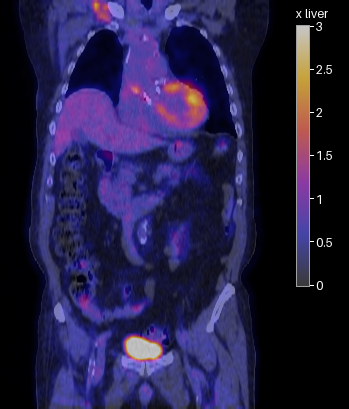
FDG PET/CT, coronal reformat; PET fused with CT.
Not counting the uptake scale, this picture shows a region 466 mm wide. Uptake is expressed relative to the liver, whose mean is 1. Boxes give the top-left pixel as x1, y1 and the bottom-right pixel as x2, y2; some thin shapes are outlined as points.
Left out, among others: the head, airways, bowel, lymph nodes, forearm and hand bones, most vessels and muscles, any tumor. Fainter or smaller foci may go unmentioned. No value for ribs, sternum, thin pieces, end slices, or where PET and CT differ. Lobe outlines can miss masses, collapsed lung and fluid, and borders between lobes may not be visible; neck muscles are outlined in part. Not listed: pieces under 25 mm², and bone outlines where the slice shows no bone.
The plane lies in the front part of the trunk.
On this slice:
Urinary bladder: x1=123 y1=337 x2=162 y2=358; peak above 3 times the liver's mean, the top of the scale
Gallbladder: x1=70 y1=128 x2=86 y2=143; mean uptake 0.7 times the liver's
Liver: x1=54 y1=87 x2=165 y2=155; mean uptake on this slice 0.9 times the whole liver's mean
Left lower lobe: x1=208 y1=122 x2=236 y2=136
Right middle lobe: x1=104 y1=87 x2=118 y2=105
Left upper lobe: x1=166 y1=25 x2=231 y2=124; mean uptake 0.2 times the liver's
Right upper lobe: x1=67 y1=31 x2=122 y2=93; mean uptake 0.2 times the liver's
Pancreas: x1=111 y1=169 x2=130 y2=205 and x1=155 y1=165 x2=179 y2=177; mean uptake 0.7 times the liver's
Stomach: x1=168 y1=140 x2=193 y2=161; mean uptake 0.8 times the liver's
Left thyroid lobe: x1=146 y1=0 x2=158 y2=21
Right thyroid lobe: x1=130 y1=0 x2=145 y2=21
Myocardium: outline 166,84 187,84 188,87 193,87 194,91 198,91 204,100 206,118 194,133 184,133 183,136 179,136 178,133 163,133 162,130 159,130 152,106 157,106 160,109 164,121 171,128 189,128 190,125 195,124 201,115 201,106 195,96 192,96 191,93 186,93 185,90 172,90 171,93 161,93 162,87 165,87; mean uptake 1.2 times the liver's
Right atrium: x1=117 y1=84 x2=148 y2=127; mean uptake 0.8 times the liver's
Left ventricle: x1=153 y1=91 x2=200 y2=127; mean uptake 1.2 times the liver's
Right ventricle: x1=140 y1=106 x2=159 y2=133; mean uptake 0.8 times the liver's
Aorta: x1=125 y1=41 x2=156 y2=90 and x1=137 y1=222 x2=146 y2=243; mean uptake 0.8 times the liver's
Left external iliac or femoral artery: x1=182 y1=331 x2=187 y2=339
Right external iliac or femoral artery: outline 107,331 108,336 103,336 94,347 94,371 91,377 88,368 93,343 99,334 106,334
Left external iliac or femoral vein: outline 176,331 180,331 184,337 184,346 189,367 185,367 183,350 177,342 175,336
Right external iliac or femoral vein: x1=95 y1=337 x2=105 y2=374
Portal and splenic vein: x1=124 y1=169 x2=135 y2=183 and x1=153 y1=175 x2=161 y2=183
Pulmonary artery: x1=147 y1=59 x2=165 y2=77; mean uptake 0.8 times the liver's
Left gluteus medius: x1=229 y1=318 x2=236 y2=330
Left gluteus minimus: x1=218 y1=306 x2=231 y2=333; mean uptake 0.3 times the liver's
Left iliopsoas: x1=188 y1=297 x2=217 y2=371; mean uptake 0.5 times the liver's
Right iliopsoas: x1=67 y1=322 x2=90 y2=358; mean uptake 0.6 times the liver's
Left ilium: outline 226,284 231,284 234,287 234,292 221,306 218,317 213,322 212,330 207,330 207,325 210,324 213,312; mean uptake 0.5 times the liver's
Left pubic bone: x1=146 y1=353 x2=172 y2=374; mean uptake 0.7 times the liver's
Right pubic bone: x1=122 y1=356 x2=143 y2=374; mean uptake 0.6 times the liver's
Right ilium: x1=54 y1=303 x2=64 y2=321
Left clavicle: x1=165 y1=6 x2=179 y2=21
Right clavicle: x1=108 y1=3 x2=123 y2=18
Right ribs: x1=106 y1=22 x2=117 y2=30 and x1=87 y1=31 x2=94 y2=40 and x1=77 y1=47 x2=83 y2=55 and x1=68 y1=62 x2=74 y2=74 and x1=62 y1=84 x2=67 y2=93 and x1=56 y1=103 x2=61 y2=111 and x1=50 y1=122 x2=54 y2=133 and x1=51 y1=153 x2=54 y2=164 and x1=47 y1=178 x2=51 y2=186
Left ribs: x1=177 y1=22 x2=188 y2=27 and x1=201 y1=31 x2=206 y2=36 and x1=213 y1=44 x2=219 y2=55 and x1=221 y1=66 x2=226 y2=77 and x1=227 y1=84 x2=231 y2=96 and x1=230 y1=106 x2=235 y2=115 and x1=235 y1=125 x2=241 y2=136 and x1=238 y1=153 x2=242 y2=161 and x1=236 y1=175 x2=241 y2=183
There is a focus of increased uptake in the lower neck, right of the midline, next to the right clavicle (peak uptake 2.4 times the liver's mean), at x1=92 y1=0 x2=107 y2=21.